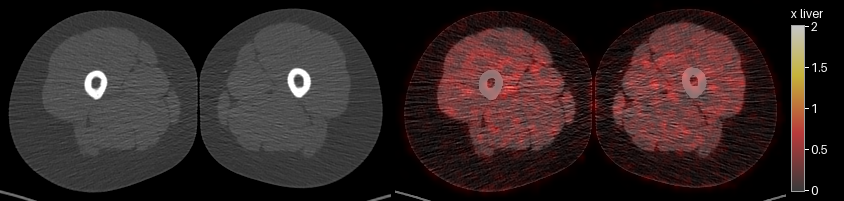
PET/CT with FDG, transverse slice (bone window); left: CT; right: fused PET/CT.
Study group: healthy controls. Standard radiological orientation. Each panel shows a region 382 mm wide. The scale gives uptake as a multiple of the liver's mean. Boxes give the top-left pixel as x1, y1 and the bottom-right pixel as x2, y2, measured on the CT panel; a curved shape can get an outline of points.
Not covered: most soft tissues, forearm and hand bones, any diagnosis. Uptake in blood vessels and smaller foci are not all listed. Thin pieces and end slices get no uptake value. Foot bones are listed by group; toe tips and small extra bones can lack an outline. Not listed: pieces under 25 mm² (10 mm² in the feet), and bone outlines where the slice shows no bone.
The slice passes through the thighs.
Left femur, x1=287 y1=67 x2=311 y2=98, mean uptake 0.3 times the liver's. The right femur is at x1=83 y1=69 x2=107 y2=99, mean uptake 0.3 times the liver's.